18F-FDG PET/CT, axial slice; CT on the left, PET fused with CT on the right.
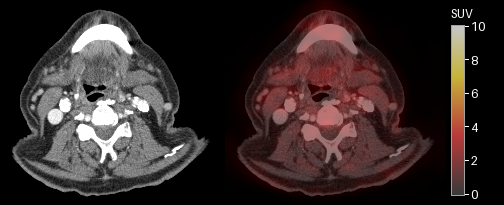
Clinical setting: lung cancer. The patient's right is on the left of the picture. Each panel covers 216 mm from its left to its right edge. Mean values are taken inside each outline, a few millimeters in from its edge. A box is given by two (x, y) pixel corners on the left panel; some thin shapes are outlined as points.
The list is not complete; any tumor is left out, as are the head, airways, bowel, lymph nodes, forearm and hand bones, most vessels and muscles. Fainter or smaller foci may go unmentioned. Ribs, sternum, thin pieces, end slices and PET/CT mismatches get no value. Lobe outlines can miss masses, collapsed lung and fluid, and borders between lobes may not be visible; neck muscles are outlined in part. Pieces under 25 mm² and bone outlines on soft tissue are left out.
Level of the middle cervical spine.
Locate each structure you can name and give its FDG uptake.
The cervical vertebrae (parts of two levels) are at (94, 100)-(113, 124) and (112, 114)-(124, 124) and outline (126, 122) (130, 136) (118, 136) (111, 146) (116, 159) (112, 159) (108, 151) (100, 162) (102, 148) (91, 138) (84, 141) (78, 138) (78, 125) (90, 126) (98, 139) (108, 140) (118, 126).